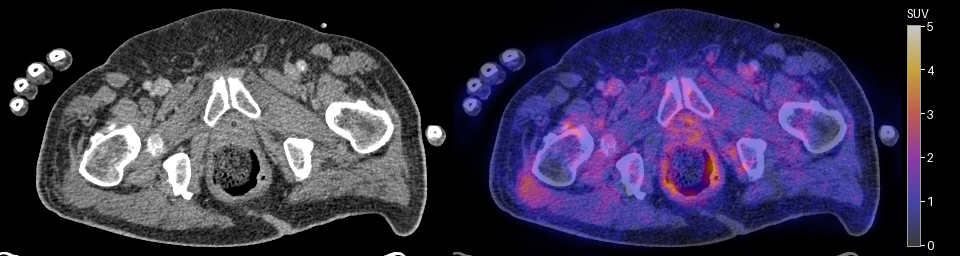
FDG PET/CT, transverse slice; CT on the left, PET fused with CT on the right.
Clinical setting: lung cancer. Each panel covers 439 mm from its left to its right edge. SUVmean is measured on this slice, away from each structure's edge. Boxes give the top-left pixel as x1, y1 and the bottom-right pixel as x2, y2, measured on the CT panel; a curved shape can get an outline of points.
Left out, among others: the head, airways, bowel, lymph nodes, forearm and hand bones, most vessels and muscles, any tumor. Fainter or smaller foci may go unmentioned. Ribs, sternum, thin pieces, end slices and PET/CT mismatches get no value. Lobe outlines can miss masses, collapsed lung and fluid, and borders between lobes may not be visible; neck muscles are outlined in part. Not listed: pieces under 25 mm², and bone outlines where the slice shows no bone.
Pelvis.
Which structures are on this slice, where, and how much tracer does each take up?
| Structure | Location | Uptake |
|---|---|---|
| left femoral artery | x1=298 y1=61 x2=304 y2=69 | - |
| right femoral artery | x1=144 y1=81 x2=150 y2=89 | - |
| right femoral vein | x1=155 y1=81 x2=166 y2=92 | - |
| left gluteus maximus | x1=292 y1=147 x2=404 y2=203 | SUVmean 1.0 |
| right gluteus maximus | x1=65 y1=184 x2=229 y2=227 | SUVmean 1.4 |
| left iliopsoas | x1=318 y1=75 x2=344 y2=97 | SUVmean 1.1 |
| right iliopsoas | x1=113 y1=98 x2=149 y2=120 | SUVmean 1.2 |
| left ischium | x1=284 y1=138 x2=312 y2=180 | SUVmean 1.3 |
| left pubic bone | x1=228 y1=76 x2=261 y2=121 | SUVmean 1.8 |
| right ischium | x1=164 y1=153 x2=190 y2=198 | SUVmean 1.4 |
| right pubic bone | x1=204 y1=78 x2=227 y2=126 | SUVmean 1.5 |
| left femur | x1=325 y1=101 x2=393 y2=152 | SUVmean 1.0 |
| right femur | x1=79 y1=124 x2=140 y2=185 | SUVmean 1.1 |